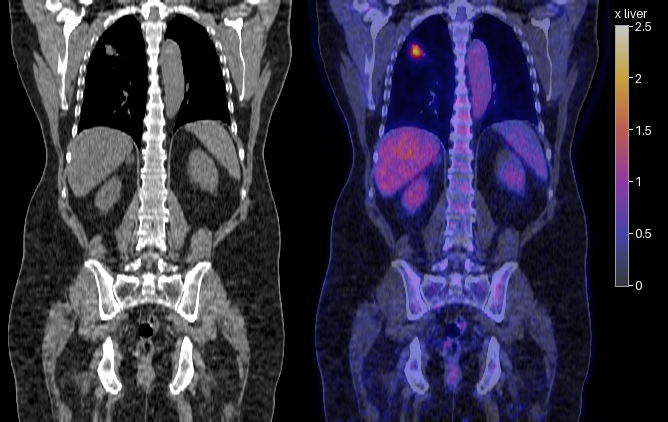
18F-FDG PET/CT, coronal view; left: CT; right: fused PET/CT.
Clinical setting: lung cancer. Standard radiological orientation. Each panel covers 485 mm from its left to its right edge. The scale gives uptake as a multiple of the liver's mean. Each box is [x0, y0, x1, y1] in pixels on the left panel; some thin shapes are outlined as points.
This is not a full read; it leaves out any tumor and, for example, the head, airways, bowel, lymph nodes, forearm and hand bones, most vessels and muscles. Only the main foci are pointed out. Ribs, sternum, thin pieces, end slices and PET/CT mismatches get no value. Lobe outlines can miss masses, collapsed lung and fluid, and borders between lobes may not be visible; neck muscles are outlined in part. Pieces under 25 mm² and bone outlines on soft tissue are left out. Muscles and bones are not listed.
The plane lies in the back part of the trunk.
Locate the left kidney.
At [189, 150, 218, 190].
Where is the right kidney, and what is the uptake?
At [95, 178, 120, 208]; about 1.0 x liver.
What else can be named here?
Liver: [67, 128, 132, 196]; mean uptake on this slice 1.0 times the whole liver's mean
Lower lobe of the left lung: [166, 31, 229, 130]; about 0.3 x liver
Upper lobe of the left lung: [168, 16, 212, 46]; about 0.2 x liver
Spleen: [185, 122, 239, 177]; about 0.6 x liver
Upper lobe of the right lung: [86, 16, 143, 83]; about 0.2 x liver
Lower lobe of the right lung: [78, 53, 146, 146]; about 0.3 x liver
Middle lobe of the right lung: [85, 84, 103, 93]
Aorta: [160, 41, 184, 115]; about 0.8 x liver
Right adrenal: [126, 156, 133, 162]
There is a focus of increased uptake in the right lung field (up to 2.1 x liver), at [104, 47, 112, 55].